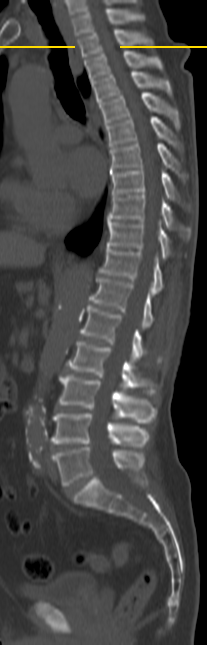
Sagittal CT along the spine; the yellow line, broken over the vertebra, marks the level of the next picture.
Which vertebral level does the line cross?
Level: T2.
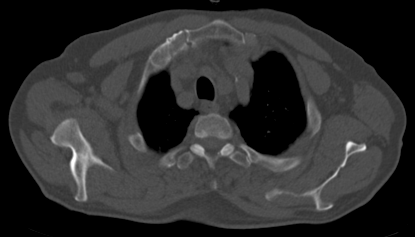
Axial CT, bone window.
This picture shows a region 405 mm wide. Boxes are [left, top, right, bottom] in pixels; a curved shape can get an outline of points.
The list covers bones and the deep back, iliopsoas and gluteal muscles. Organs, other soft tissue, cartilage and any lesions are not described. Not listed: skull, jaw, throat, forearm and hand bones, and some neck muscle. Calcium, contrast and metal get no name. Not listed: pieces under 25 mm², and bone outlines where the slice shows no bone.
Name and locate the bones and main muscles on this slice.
Labeled structures:
T2 vertebra: [194, 114, 232, 138] and [191, 148, 218, 168] and [211, 180, 216, 188]
Part of T3: [220, 143, 250, 167] and [177, 152, 193, 167] and [191, 145, 202, 150]
Left 2nd rib: [308, 100, 319, 136]
Left 3rd rib: outline 239,144 266,157 296,157 298,162 293,167 274,171 261,162 252,162
Right 1st rib: outline 166,39 167,47 164,53 170,55 170,61 164,67 151,71 141,91 137,93 150,55
Right 2nd rib: [129, 132, 145, 151]
Right 3rd rib: [161, 150, 178, 165]
Sternum: [187, 19, 245, 45]
Left scapula: outline 349,140 363,143 365,149 351,154 323,187 320,197 331,204 329,208 317,209 309,196 282,193 271,200 265,198 265,194 277,188 300,194 321,184 342,161
Right scapula: outline 68,118 77,121 96,154 114,170 91,166 86,174 87,198 82,201 75,197 77,187 69,170 72,151 51,140 58,124
Left deep back muscles: [219, 162, 252, 190]
Right deep back muscles: [174, 160, 207, 188]